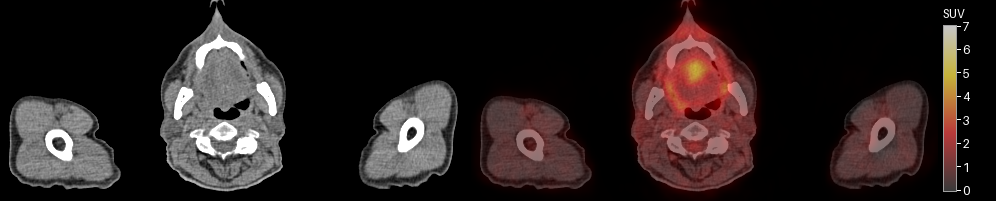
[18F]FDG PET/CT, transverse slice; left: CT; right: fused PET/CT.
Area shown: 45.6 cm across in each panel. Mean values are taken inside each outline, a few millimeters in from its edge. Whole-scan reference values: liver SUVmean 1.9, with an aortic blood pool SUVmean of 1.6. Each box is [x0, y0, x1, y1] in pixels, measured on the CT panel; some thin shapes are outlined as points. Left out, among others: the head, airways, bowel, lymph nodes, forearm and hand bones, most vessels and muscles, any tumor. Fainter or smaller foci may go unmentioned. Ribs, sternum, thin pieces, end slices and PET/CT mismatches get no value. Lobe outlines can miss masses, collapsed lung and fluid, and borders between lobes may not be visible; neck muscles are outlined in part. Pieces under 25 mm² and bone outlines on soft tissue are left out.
Level of the upper cervical spine.
Outlined structures:
- Left humerus: [398, 117, 423, 152]; SUVmean about 0.6
- Right humerus: [45, 129, 72, 161]; SUVmean about 0.8
- Cervical vertebrae (parts of two levels): [210, 123, 236, 139] and [191, 129, 215, 154] and [250, 131, 258, 137] and [242, 137, 256, 153] and [234, 140, 252, 153]; SUVmean about 0.9
A focus of increased uptake lies at the level of the upper neck, over 4 cm in front of the spine, near the midline, at [208, 57, 241, 84]; peak SUV 4.7 in this picture. Focal uptake at the level of the upper neck, left of the midline, in front of the spine, at [248, 74, 258, 101]: peak SUV 3.6 in this picture. Focal uptake at the level of the upper neck, right of the midline, in front of the spine, at [194, 80, 217, 110]: peak SUV 3.4 in this picture. There is a focus of increased uptake at the level of the upper neck, over 4 cm in front of the spine, near the midline (peak SUV 2.7 in this picture), at [227, 32, 232, 36].